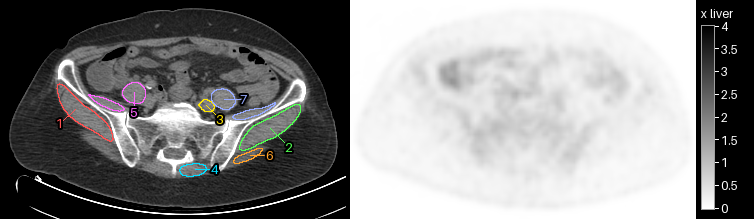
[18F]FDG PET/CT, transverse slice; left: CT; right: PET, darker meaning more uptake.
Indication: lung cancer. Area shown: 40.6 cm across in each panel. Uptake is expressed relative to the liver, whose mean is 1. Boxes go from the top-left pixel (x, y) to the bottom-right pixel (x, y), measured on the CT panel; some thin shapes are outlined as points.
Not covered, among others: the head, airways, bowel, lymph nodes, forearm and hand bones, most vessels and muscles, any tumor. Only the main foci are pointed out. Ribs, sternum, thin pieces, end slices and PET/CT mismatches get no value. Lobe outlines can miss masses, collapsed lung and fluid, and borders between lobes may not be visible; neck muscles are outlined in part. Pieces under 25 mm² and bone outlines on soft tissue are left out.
Pelvic level.
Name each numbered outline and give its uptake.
1: right gluteus medius, mean uptake 0.3 times the liver's
2: left gluteus medius, mean uptake 0.3 times the liver's
3: left iliac vein
4: left deep back muscles, mean uptake 0.3 times the liver's
5: right psoas and iliacus, mean uptake 0.4 times the liver's
6: left gluteus maximus
7: left psoas and iliacus, mean uptake 0.3 times the liver's
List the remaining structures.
Left iliac artery: (208, 88) to (213, 93)
Right iliac artery: (146, 79) to (153, 89)
Right iliac vein: (144, 95) to (154, 107)
Right deep back muscles: (142, 157) to (169, 175); mean uptake 0.4 times the liver's
Right gluteus maximus: (80, 133) to (116, 158); mean uptake 0.3 times the liver's
Left ilium: outline (297, 79) (305, 86) (303, 99) (250, 123) (242, 131) (223, 168) (215, 172) (211, 158) (228, 129) (229, 121) (247, 121) (268, 112) (283, 99); mean uptake 0.6 times the liver's
Right ilium: outline (65, 60) (73, 62) (77, 84) (94, 103) (108, 111) (125, 114) (126, 130) (138, 150) (138, 159) (133, 166) (123, 160) (107, 117) (58, 78) (59, 66); mean uptake 0.7 times the liver's
Sacrum: (126, 104) to (227, 157) and outline (170, 143) (181, 143) (182, 149) (167, 147) (163, 151) (165, 158) (180, 160) (186, 154) (184, 150) (189, 151) (192, 156) (191, 161) (177, 164) (174, 173) (168, 162) (157, 158) (158, 152); mean uptake 0.8 times the liver's